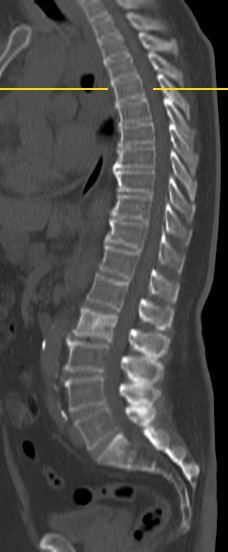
The yellow line on this side view shows where the following axial slice lies.
The slice is at T5.
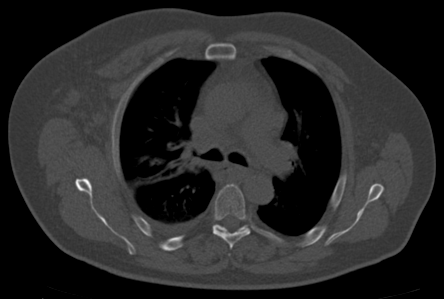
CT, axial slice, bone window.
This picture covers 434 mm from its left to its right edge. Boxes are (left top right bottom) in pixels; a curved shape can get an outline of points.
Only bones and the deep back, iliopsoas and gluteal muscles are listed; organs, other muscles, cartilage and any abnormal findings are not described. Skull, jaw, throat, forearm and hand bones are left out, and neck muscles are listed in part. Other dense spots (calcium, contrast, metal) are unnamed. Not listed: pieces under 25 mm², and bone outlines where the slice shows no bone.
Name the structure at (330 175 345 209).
Left 4th rib.
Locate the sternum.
At (205 43 235 58).
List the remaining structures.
Right scapula: outline 79,178 89,181 95,210 114,231 129,241 133,246 133,252 128,250 126,242 105,225 94,212 89,196 76,187 75,181
Right 4th rib: (133 216 151 235)
Left 6th rib: (249 220 286 244)
Right deep back muscles: (190 238 226 263)
Left 3rd rib: (290 54 318 74)
Left scapula: outline 376,183 384,188 379,197 365,207 351,228 327,243 332,234 346,229 353,223 367,200 370,187
T5 vertebra: (214 184 245 220) and (213 227 250 246)
Left deep back muscles: (235 238 272 262)
Part of T6: (214 226 224 230)
Left 5th rib: (296 226 325 246)
Right 3rd rib: outline 159,58 161,61 142,75 132,87 124,104 118,127 118,175 113,161 112,137 116,110 133,82
Right 5th rib: (161 235 183 250)